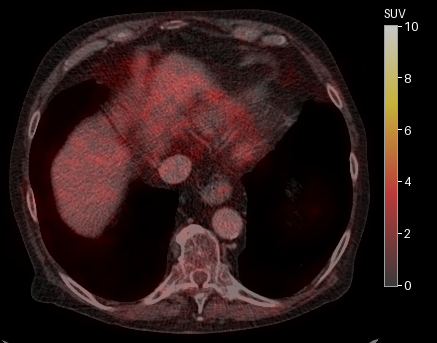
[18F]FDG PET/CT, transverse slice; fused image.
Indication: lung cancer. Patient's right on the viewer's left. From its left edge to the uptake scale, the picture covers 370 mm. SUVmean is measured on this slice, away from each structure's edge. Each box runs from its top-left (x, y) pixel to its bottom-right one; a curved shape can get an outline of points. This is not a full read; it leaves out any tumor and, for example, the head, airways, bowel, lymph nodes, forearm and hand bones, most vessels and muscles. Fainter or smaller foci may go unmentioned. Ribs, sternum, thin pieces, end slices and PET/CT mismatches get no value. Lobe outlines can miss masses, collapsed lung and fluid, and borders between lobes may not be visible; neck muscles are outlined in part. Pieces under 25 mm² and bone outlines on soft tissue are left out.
Lower chest and upper abdomen.
Liver, (52, 120) to (127, 230) and (145, 55) to (211, 134), SUVmean 1.8. Left lower lobe (238, 105) to (350, 296): SUVmean 0.1, well below the liver. The right lower lobe is at (29, 105) to (176, 301), SUVmean 0.3, well below the liver. Right middle lobe (49, 80) to (105, 108): SUVmean 0.3, well below the liver. The left upper lobe is at (302, 105) to (316, 116). The myocardium is at (231, 109) to (276, 161). Right ventricle: (188, 88) to (259, 134). Aorta (212, 208) to (242, 239): SUVmean 1.3, below the liver. Inferior vena cava (158, 155) to (191, 182): SUVmean 1.3, below the liver. The left deep back muscles are at (205, 297) to (261, 319), SUVmean 1.0. The right deep back muscles are at (145, 297) to (191, 316), SUVmean 0.7. Vertebrae (parts of two levels) (171, 227) to (231, 299) and (194, 292) to (208, 311): SUVmean 1.1. Right ribs at (28, 111) to (39, 139) and (28, 189) to (36, 221) and outline (61, 274) (85, 289) (100, 305) (108, 306) (113, 310) (97, 307) (81, 298) (66, 284) and (144, 275) to (176, 303). Left ribs at (328, 85) to (341, 110) and (349, 152) to (356, 185) and outline (348, 231) (347, 244) (338, 261) (334, 263) (327, 275) (315, 285) (328, 270) (335, 248) (339, 245) (345, 232) and outline (224, 271) (244, 288) (263, 299) (273, 300) (276, 304) (254, 304) (236, 297) (223, 280).